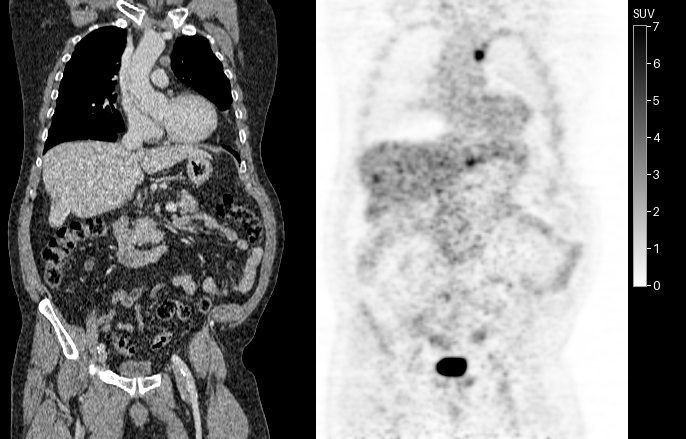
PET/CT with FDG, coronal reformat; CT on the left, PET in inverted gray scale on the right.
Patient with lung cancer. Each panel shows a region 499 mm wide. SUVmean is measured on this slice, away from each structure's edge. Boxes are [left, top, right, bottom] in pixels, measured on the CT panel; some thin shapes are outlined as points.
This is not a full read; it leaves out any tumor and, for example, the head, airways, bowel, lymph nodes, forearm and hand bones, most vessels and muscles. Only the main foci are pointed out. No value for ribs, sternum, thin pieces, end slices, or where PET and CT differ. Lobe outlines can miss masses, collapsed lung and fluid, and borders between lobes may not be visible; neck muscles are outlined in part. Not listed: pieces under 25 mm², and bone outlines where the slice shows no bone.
The plane lies in the middle of the trunk.
Anatomy and uptake:
Bladder: [119, 360, 150, 376]; peak above the display maximum of SUV 7
Liver: [42, 141, 208, 226]; mean SUV 2.8 away from the focus
Lower lobe of the left lung: [224, 146, 239, 160]
Lower lobe of the right lung: [43, 122, 116, 153]; mean SUV 0.3
Middle lobe of the right lung: [51, 90, 123, 132]; mean SUV 0.6
Upper lobe of the left lung: [171, 36, 231, 110]; mean SUV 0.7
Upper lobe of the right lung: [57, 26, 125, 98]; mean SUV 0.4
Pancreas: [129, 216, 157, 243] and [177, 189, 196, 213]; mean SUV 2.1
Stomach with its contents: [186, 156, 212, 185]; mean SUV 1.9
Heart muscle: outline 178,92 196,92 208,99 217,113 217,127 209,136 199,142 173,142 163,132 162,124 175,135 196,137 204,133 211,125 211,114 199,100 183,98 173,104 169,102 169,98; mean SUV 1.8
Right atrium: [121, 98, 157, 138]; mean SUV 1.6
Left ventricle: [158, 99, 210, 136]; mean SUV 2.1
Aorta: [129, 34, 164, 113]; mean SUV 1.9
Left external iliac or femoral artery: outline 172,355 179,356 187,366 195,386 195,395 191,395 188,391 185,377 177,364 172,361; mean SUV 1.6
Right external iliac artery: [97, 343, 104, 352]
Left femoral vein: [171, 364, 187, 393]; mean SUV 1.0
Right external iliac or femoral vein: [98, 351, 106, 363]
IVC: [121, 131, 142, 149]; mean SUV 2.1
Portal or splenic vein: [165, 203, 176, 211] and [88, 180, 93, 185]
Pulmonary artery: [150, 69, 167, 87]; mean SUV 2.0
Right gluteus medius: [31, 326, 45, 361]; mean SUV 0.7
Right gluteus minimus: [43, 317, 57, 357]; mean SUV 1.0
Left iliopsoas muscle: [188, 323, 218, 374]; mean SUV 0.9
Right iliopsoas muscle: [56, 313, 95, 361] and [58, 379, 78, 400]; mean SUV 0.8
Left pubis: [138, 375, 159, 393]; mean SUV 2.4
Right iliac bone: outline 44,298 48,298 51,309 76,349 76,357 74,359 63,354 63,347 54,326 39,310 39,302; mean SUV 1.8
Right pubis: [98, 370, 135, 395]; mean SUV 1.5
Right superior pubic ramus: [90, 364, 95, 372]
Left clavicle: [168, 8, 187, 27]; mean SUV 1.0
Right clavicle: [116, 0, 143, 23]; mean SUV 1.4
Right ribs: [112, 19, 126, 27] and [89, 26, 97, 31] and [72, 36, 79, 42] and [63, 54, 69, 61] and [55, 73, 62, 80] and [51, 90, 57, 98] and [48, 109, 53, 117] and [42, 129, 47, 140] and [37, 158, 40, 166]
Left ribs: [182, 24, 194, 35] and [207, 36, 213, 42] and [216, 53, 222, 61] and [224, 69, 231, 78] and [232, 90, 236, 100] and [235, 111, 241, 117] and [239, 131, 245, 142] and [240, 161, 245, 170]
A focus of increased uptake lies in the chest, left of the midline, next to the aorta, at [158, 49, 167, 61]; peak above the display maximum of SUV 7. Focal uptake in the liver, at [149, 158, 165, 166]: SUV up to 6.7 here.